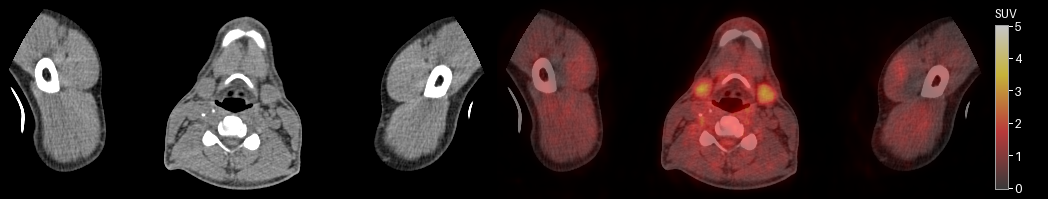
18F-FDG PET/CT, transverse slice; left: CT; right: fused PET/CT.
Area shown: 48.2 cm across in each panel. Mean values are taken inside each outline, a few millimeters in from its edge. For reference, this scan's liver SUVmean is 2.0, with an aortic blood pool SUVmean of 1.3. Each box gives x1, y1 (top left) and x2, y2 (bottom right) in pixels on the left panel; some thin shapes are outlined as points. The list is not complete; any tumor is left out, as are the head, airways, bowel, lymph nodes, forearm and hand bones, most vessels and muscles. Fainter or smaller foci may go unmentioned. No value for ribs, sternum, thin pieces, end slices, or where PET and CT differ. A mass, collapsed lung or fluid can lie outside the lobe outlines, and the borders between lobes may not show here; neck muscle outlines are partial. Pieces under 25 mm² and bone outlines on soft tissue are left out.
Level of the middle cervical spine.
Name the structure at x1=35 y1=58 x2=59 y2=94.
Right humerus, SUVmean 0.8.
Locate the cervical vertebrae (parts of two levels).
At x1=223 y1=116 x2=241 y2=133 and x1=219 y1=123 x2=224 y2=133 and x1=239 y1=125 x2=245 y2=136 and x1=202 y1=131 x2=221 y2=144 and x1=245 y1=134 x2=259 y2=144 and x1=245 y1=145 x2=258 y2=148.
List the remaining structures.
Left humerus: x1=424 y1=65 x2=451 y2=98; SUVmean 0.8
Focal uptake at the level of the middle of the neck, right of the midline, in front of the spine, at x1=200 y1=85 x2=208 y2=92: peak SUV 3.3 in this picture. Focal uptake at the level of the middle of the neck, left of the midline, in front of the spine, at x1=264 y1=88 x2=274 y2=98: peak SUV 3.1 in this picture.